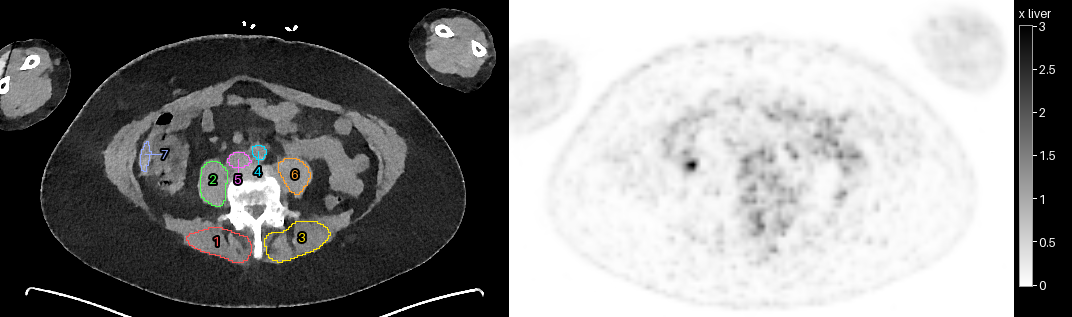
18F-FDG PET/CT, transverse slice; left: CT; right: PET, darker meaning more uptake.
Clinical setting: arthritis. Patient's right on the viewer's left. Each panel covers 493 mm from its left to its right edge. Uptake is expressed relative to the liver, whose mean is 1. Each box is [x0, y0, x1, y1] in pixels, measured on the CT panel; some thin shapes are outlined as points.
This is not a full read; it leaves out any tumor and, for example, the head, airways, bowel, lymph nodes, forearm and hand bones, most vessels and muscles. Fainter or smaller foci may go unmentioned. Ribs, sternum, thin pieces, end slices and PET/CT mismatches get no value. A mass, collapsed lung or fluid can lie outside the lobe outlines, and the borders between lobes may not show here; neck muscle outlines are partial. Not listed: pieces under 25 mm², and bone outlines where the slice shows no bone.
The slice passes through the abdomen.
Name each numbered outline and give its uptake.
1: right deep back muscles, mean uptake 0.3 times the liver's
2: right psoas, mean uptake 0.2 times the liver's
3: left deep back muscles, mean uptake 0.2 times the liver's
4: aorta
5: inferior vena cava, mean uptake 1.1 times the liver's
6: left psoas, mean uptake 0.3 times the liver's
7: liver
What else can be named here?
Vertebra: outline 258,174 269,174 277,180 280,186 278,200 297,216 285,217 278,225 271,217 265,217 260,229 261,256 255,257 255,235 250,221 242,217 238,230 229,220 218,218 230,211 227,197 230,181 239,175 254,177; mean uptake 0.6 times the liver's
There is increased uptake outside the named organs at [178, 162, 186, 168] (peak over 3 x liver, where the scale ends).